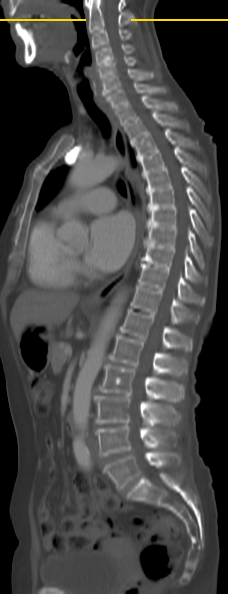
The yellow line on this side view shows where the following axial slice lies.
The slice is at C2.
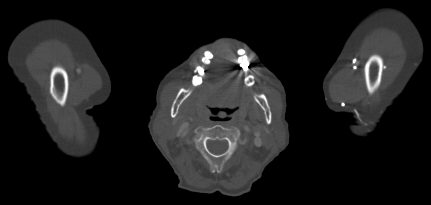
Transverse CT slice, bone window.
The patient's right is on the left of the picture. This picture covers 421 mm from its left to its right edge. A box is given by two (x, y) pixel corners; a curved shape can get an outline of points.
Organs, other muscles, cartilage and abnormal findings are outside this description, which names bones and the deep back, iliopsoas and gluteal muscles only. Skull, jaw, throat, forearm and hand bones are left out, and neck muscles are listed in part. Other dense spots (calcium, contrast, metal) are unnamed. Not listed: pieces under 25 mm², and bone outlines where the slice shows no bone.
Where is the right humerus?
At (50, 63)-(68, 105).
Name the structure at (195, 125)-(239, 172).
C2 vertebra.
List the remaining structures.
Left humerus: (364, 52)-(385, 93)